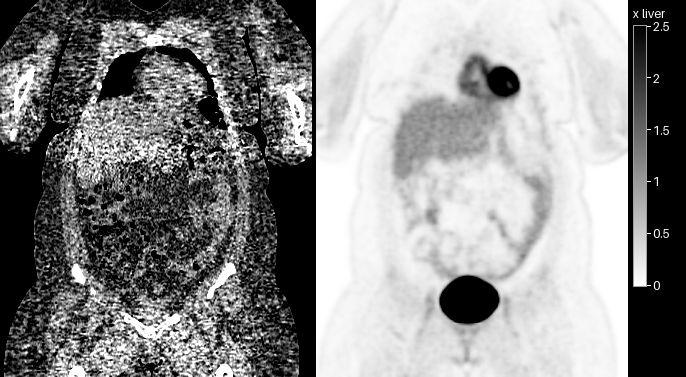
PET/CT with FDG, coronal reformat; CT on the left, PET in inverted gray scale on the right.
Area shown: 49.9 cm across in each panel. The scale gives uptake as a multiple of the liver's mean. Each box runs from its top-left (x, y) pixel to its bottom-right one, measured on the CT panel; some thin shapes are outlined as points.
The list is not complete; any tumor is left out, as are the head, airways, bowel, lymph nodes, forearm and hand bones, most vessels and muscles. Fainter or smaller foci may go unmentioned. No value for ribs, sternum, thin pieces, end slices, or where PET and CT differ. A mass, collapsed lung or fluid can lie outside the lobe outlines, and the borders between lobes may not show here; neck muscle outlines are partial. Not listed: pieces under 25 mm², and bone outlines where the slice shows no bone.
The plane lies in the front part of the trunk.
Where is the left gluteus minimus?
At (224, 279) to (231, 287) and (219, 292) to (223, 297).
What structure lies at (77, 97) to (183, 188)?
Liver, here 1.0 times the whole liver's mean.
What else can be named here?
Right pubis: outline (126, 314) (138, 323) (149, 327) (150, 332) (148, 338) (144, 338) (142, 333) (124, 320) (124, 315); about 0.7 x liver
Middle lobe of the right lung: (98, 62) to (139, 100); about 0.2 x liver
Left femur: (216, 364) to (232, 376); about 0.2 x liver
Right iliopsoas muscle: (86, 274) to (111, 335); about 0.3 x liver
Heart muscle: (173, 67) to (203, 96); peak above the display maximum of 2.5 x liver
Upper lobe of the left lung: outline (159, 47) (190, 51) (207, 70) (207, 74) (213, 84) (213, 93) (208, 93) (208, 82) (201, 72) (179, 58) (169, 56) (167, 53) (157, 52) (156, 50)
Left iliac bone: outline (229, 263) (234, 266) (234, 273) (228, 276) (223, 284) (214, 288) (209, 298) (207, 295) (209, 289) (218, 284) (224, 268); about 0.5 x liver
Left pubis: outline (175, 314) (179, 315) (179, 319) (163, 329) (156, 339) (152, 338) (152, 327) (164, 323); about 0.7 x liver
Left ribs: (195, 54) to (199, 58) and (206, 66) to (210, 71) and (213, 79) to (217, 86) and (218, 92) to (221, 99) and (224, 107) to (229, 113) and (228, 126) to (231, 132) and (232, 144) to (234, 149)
Right humerus: (13, 66) to (33, 115) and (10, 128) to (15, 140); about 0.4 x liver
Gallbladder: (102, 164) to (117, 179); about 0.5 x liver
Stomach with its contents: (146, 114) to (197, 163); about 0.6 x liver
Left ventricle: (181, 73) to (198, 91); above the display maximum of 2.5 x liver
Sternum: (146, 34) to (163, 46)
Upper lobe of the right lung: (112, 50) to (144, 66)
Right ventricle: (141, 57) to (184, 102); about 1.4 x liver
Right external iliac or femoral artery: (112, 292) to (117, 300)
Left external iliac or femoral artery: (186, 295) to (193, 304)
Right iliac bone: (72, 264) to (83, 284); about 0.5 x liver
Left external iliac or femoral vein: (183, 298) to (189, 310)
Left humerus: (286, 87) to (306, 147); about 0.2 x liver
Right femur: (68, 365) to (84, 376); about 0.2 x liver
Bladder: (139, 305) to (167, 322); peak above the display maximum of 2.5 x liver
Right external iliac or femoral vein: (112, 298) to (120, 311)
Left iliopsoas muscle: (194, 266) to (222, 338); about 0.3 x liver
Right ribs: (115, 53) to (118, 56) and (104, 69) to (107, 71) and (97, 82) to (100, 88) and (91, 97) to (95, 102) and (82, 110) to (87, 116) and (77, 131) to (81, 137) and (73, 150) to (76, 153)
Increased uptake in or close to the bladder lies at (123, 276) to (182, 323); peak above the display maximum of 2.5 x liver. The bladder's uptake reaches beyond its CT outline.